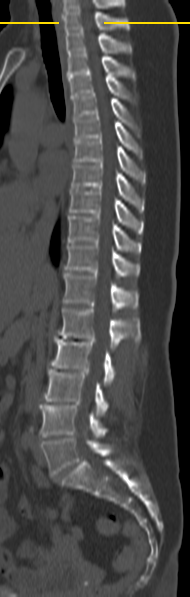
Sagittal CT along the spine; the yellow line, broken over the vertebra, marks the level of the next picture.
The line crosses the T1 vertebral body.
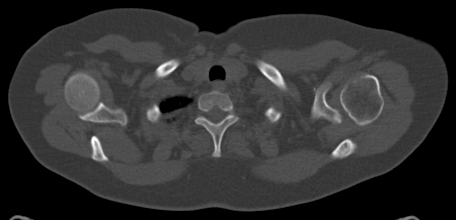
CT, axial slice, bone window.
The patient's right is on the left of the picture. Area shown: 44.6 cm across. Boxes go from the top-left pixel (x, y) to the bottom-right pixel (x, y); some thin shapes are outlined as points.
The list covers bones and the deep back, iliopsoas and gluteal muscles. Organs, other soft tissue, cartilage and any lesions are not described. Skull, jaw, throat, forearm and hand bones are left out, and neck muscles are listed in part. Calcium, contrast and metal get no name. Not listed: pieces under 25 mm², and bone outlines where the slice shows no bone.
[{"structure": "T1", "location": "outline (229, 114) (234, 114) (239, 119) (223, 131) (220, 137) (220, 155) (214, 156) (214, 139) (208, 129) (197, 124) (195, 119) (203, 117) (209, 122) (219, 123) and (198, 91) to (233, 112)"}, {"structure": "left rib 1", "location": "(266, 108) to (279, 121)"}, {"structure": "right rib 1", "location": "(148, 105) to (159, 121)"}, {"structure": "left clavicle", "location": "(255, 59) to (284, 85)"}, {"structure": "right clavicle", "location": "(156, 58) to (180, 77)"}, {"structure": "left humerus", "location": "(339, 74) to (383, 125)"}, {"structure": "right humerus", "location": "(65, 73) to (99, 112)"}, {"structure": "left scapula", "location": "(311, 85) to (345, 124) and (331, 139) to (355, 158)"}, {"structure": "right scapula", "location": "(77, 100) to (126, 124) and (90, 135) to (107, 162)"}, {"structure": "left paraspinal muscles", "location": "(223, 129) to (251, 155)"}, {"structure": "right paraspinal muscles", "location": "(183, 129) to (211, 153)"}]